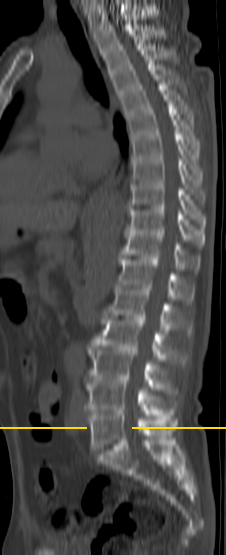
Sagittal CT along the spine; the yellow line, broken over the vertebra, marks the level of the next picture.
The slice is at L5.
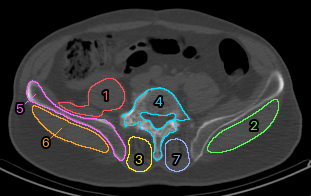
Transverse CT slice, bone window.
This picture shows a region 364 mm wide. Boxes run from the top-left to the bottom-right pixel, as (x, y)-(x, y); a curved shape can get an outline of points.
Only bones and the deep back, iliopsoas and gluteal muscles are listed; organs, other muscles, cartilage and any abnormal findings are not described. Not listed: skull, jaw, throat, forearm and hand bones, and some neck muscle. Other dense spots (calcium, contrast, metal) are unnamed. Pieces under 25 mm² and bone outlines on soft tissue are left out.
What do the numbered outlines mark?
1: right iliopsoas
2: left gluteus medius
3: right deep back muscles
4: L5 vertebra
5: right ilium
6: right gluteus medius
7: left deep back muscles
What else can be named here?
Left ilium: outline (275, 70) (283, 80) (283, 87) (278, 95) (216, 130) (206, 142) (201, 155) (193, 160) (191, 143) (198, 129) (207, 121) (237, 113) (252, 104) (261, 95) (271, 72)
Right gluteus maximus: (99, 159)-(109, 163)
Left psoas: (183, 74)-(217, 110)
Left iliacus: outline (261, 82) (261, 91) (249, 104) (231, 113) (209, 116) (212, 111) (228, 102) (247, 97)